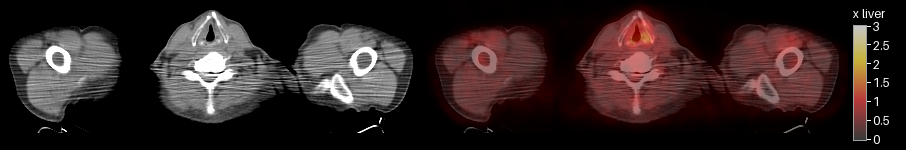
[18F]FDG PET/CT, axial slice; left: CT; right: fused PET/CT.
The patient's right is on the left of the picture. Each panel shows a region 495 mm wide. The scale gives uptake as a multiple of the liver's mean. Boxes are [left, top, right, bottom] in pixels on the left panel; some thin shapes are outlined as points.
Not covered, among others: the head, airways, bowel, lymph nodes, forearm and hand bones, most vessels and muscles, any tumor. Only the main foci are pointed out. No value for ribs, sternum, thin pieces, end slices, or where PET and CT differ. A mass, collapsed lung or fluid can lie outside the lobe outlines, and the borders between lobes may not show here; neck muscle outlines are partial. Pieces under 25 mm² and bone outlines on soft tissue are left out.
The slice passes through the lower neck.
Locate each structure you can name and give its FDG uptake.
Anatomy and uptake:
- Left paraspinal muscles (part): [217, 85, 237, 106]; about 0.5 x liver
- Right paraspinal muscles (part): [180, 85, 203, 106]; about 0.5 x liver
- Left clavicle: [322, 81, 329, 87]
- Left humerus: [351, 46, 377, 75]; about 0.5 x liver
- Right humerus: [46, 46, 69, 72]; about 0.6 x liver
- Left scapula: [330, 75, 351, 102]
- Cervical vertebrae (parts of two levels): [195, 53, 226, 70] and outline 229,69 235,73 228,78 220,79 213,86 206,86 198,79 187,78 182,73 190,71 205,83 210,84 219,74 and [207, 87, 213, 90] and [207, 106, 213, 113]; about 0.7 x liver
A focus of increased uptake lies in the lower neck, left of the midline, in front of the spine, at [215, 33, 223, 42]; up to 1.5 x liver.